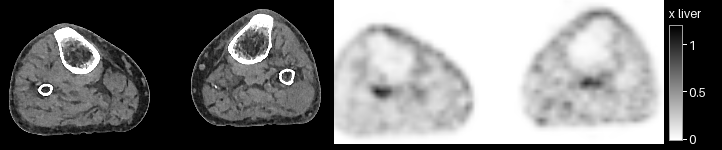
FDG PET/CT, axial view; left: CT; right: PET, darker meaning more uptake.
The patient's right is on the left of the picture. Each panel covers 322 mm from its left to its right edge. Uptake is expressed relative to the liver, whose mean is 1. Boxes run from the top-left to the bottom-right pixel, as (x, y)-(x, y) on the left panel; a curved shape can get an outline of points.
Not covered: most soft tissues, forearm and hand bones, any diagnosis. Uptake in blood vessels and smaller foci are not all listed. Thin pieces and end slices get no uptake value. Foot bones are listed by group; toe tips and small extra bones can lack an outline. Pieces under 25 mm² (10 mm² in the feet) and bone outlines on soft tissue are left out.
The slice passes through the lower legs.
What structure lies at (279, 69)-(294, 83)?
Left fibula.
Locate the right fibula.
At (38, 84)-(53, 95).
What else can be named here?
Right tibia: (54, 26)-(99, 74); mean uptake 0.3 times the liver's
Left tibia: (229, 13)-(274, 63); mean uptake 0.1 times the liver's